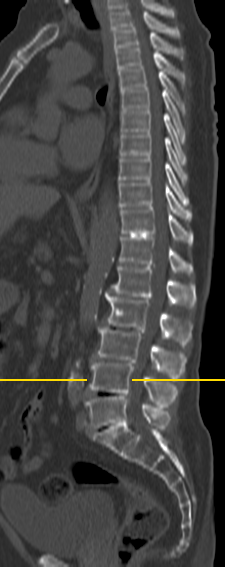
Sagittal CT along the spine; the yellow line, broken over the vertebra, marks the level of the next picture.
The slice is at L4.
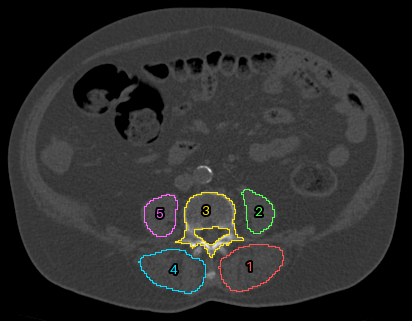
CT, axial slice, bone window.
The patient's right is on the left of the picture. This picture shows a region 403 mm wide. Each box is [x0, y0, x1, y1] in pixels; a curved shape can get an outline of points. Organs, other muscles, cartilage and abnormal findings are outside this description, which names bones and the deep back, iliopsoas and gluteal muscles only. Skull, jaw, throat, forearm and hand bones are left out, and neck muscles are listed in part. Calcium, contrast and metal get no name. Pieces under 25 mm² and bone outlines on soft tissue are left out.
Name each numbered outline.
1: left deep back muscles
2: left psoas
3: L4 vertebra
4: right deep back muscles
5: right psoas
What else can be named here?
Part of L3: [193, 247, 200, 254] and [206, 272, 214, 277] and [220, 246, 225, 253]